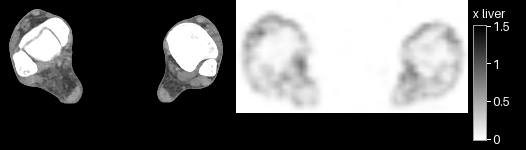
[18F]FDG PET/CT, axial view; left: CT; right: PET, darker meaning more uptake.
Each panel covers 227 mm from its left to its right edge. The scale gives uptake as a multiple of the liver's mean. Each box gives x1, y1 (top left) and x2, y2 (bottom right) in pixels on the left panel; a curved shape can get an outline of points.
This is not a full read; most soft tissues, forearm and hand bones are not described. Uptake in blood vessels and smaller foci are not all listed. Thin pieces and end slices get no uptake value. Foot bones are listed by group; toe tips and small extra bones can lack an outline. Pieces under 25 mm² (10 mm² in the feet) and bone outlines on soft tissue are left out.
Ankle or foot level.
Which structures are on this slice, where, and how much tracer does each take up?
| Structure | Location | Uptake |
|---|---|---|
| left fibula | x1=199 y1=58 x2=216 y2=76 | about 0.2 x liver |
| right fibula | x1=13 y1=50 x2=37 y2=76 | about 0.2 x liver |
| left tibia | x1=167 y1=23 x2=217 y2=71 | about 0.2 x liver |
| right tibia | outline 51,18 60,19 68,29 62,46 54,33 43,26 26,41 24,51 19,49 22,38 30,30 | about 0.3 x liver |
| right tarsal bones | x1=24 y1=27 x2=62 y2=65 | about 0.0 x liver |